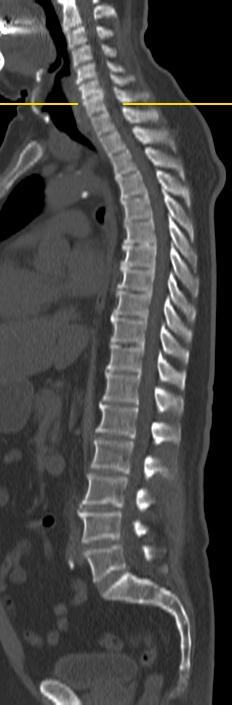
Sagittal CT along the spine; the yellow line, broken over the vertebra, marks the level of the next picture.
The line runs through the body of C7.
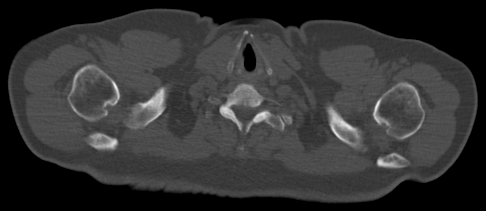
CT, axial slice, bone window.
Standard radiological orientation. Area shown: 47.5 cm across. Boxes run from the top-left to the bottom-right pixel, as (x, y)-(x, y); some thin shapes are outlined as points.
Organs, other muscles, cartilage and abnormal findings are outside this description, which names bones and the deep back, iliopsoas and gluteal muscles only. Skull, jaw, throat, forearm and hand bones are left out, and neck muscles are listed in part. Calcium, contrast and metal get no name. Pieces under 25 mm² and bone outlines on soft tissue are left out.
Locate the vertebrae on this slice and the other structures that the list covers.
| Structure | Location |
|---|---|
| C7 vertebra | outline (240, 84) (251, 85) (263, 98) (268, 97) (275, 101) (273, 103) (264, 98) (257, 106) (232, 104) (229, 109) (237, 120) (242, 122) (242, 131) (231, 118) (221, 114) (219, 104) (210, 103) (207, 100) (209, 96) (212, 96) (219, 99) (220, 105) (225, 104) (227, 97) (219, 96) (221, 93) (228, 95) and (243, 115)-(263, 134) |
| part of T1 | (258, 110)-(283, 130) |
| left 1st rib | (282, 115)-(291, 123) |
| left clavicle | (326, 105)-(364, 148) |
| right clavicle | (122, 87)-(167, 128) |
| left humerus | (373, 81)-(424, 138) |
| right humerus | (68, 64)-(119, 120) |
| left scapula | (377, 152)-(408, 167) |
| right scapula | (87, 132)-(116, 150) |
| left deep back muscles (part) | (249, 125)-(277, 155) |
| right deep back muscles (part) | (207, 121)-(234, 151) |